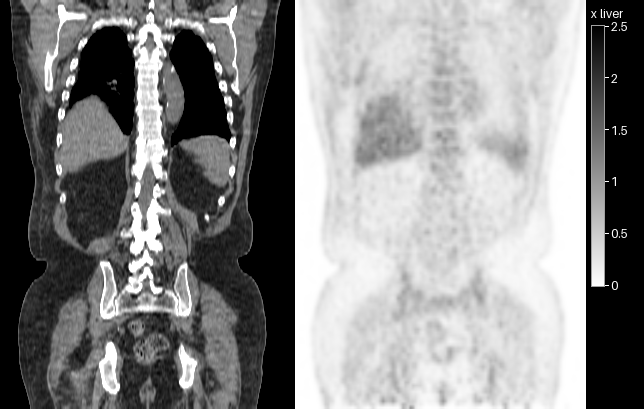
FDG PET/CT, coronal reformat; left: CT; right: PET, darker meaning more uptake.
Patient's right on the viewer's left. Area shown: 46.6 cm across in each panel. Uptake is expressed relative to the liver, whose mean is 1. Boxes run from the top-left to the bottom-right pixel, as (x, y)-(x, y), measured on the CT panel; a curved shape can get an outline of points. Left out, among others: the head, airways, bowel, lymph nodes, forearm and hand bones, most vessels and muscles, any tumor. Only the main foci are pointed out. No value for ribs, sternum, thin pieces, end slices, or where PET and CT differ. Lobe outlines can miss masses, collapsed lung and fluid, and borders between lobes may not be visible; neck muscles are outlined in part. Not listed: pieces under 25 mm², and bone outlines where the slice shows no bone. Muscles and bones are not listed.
The plane lies in the back part of the trunk.
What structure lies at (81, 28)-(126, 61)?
Right upper lobe, mean uptake 0.3 times the liver's.
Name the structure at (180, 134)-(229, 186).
Spleen, mean uptake 0.7 times the liver's.
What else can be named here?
Liver: (61, 97)-(127, 171); here 1.0 times the whole liver's mean
Right lower lobe: (70, 44)-(133, 133); mean uptake 0.4 times the liver's
Left lower lobe: (170, 31)-(230, 143); mean uptake 0.3 times the liver's
Aorta: (163, 62)-(184, 124); mean uptake 0.7 times the liver's